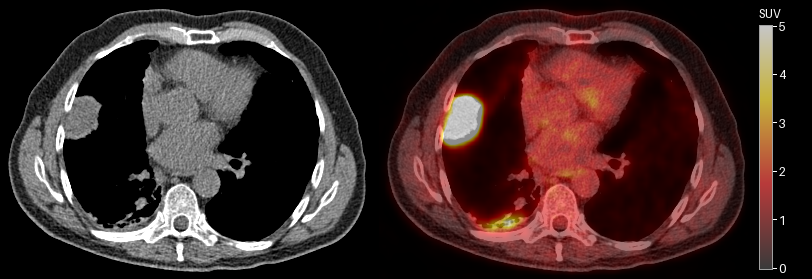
FDG PET/CT, axial slice; CT on the left, PET fused with CT on the right.
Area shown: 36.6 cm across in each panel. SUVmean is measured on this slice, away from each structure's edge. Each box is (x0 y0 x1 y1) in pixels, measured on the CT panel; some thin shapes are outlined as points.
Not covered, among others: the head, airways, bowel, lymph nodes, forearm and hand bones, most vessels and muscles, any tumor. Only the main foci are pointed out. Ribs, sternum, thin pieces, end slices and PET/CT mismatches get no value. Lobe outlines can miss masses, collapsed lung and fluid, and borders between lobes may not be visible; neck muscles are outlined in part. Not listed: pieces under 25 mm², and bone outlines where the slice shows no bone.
Thoracic level.
Left lower lobe (206 137 317 240): SUVmean 0.5. Right lower lobe, (70 154 159 222), SUVmean 0.7. Right middle lobe (64 41 157 183): SUVmean 0.5. The left upper lobe is at (220 41 319 151), SUVmean 0.5. The myocardium is at (201 63 257 122), SUVmean 1.8. Left atrium, (155 121 217 168), SUVmean 1.8. Right atrium (140 77 156 128): SUVmean 1.7. Right ventricle (166 50 228 99): SUVmean 1.6. Aorta, (153 90 192 123) and (192 169 220 197), SUVmean 1.8. The left deep back muscles are at (184 240 226 259), SUVmean 1.1. Right deep back muscles, (133 240 174 257), SUVmean 1.0. The left scapula is at (302 182 338 221). The right scapula is at outline 35,157 38,157 42,162 44,178 49,187 61,195 62,201 58,201 51,194 47,186 35,173. The sternum is at (184 30 217 44). Vertebrae (parts of two levels) outline 177,184 185,184 196,197 199,211 196,225 212,241 211,245 192,234 183,234 189,226 189,218 183,214 172,218 172,228 177,234 166,234 154,242 147,242 147,237 166,223 164,198 and (177 243 182 259): SUVmean 1.8. Right ribs at (95 37 130 59) and (64 86 75 111) and (56 127 63 151) and (61 170 72 203) and outline 159,212 163,217 162,223 140,239 115,241 93,233 137,231 149,225. Left ribs at (267 41 288 57) and (315 103 323 131) and (312 160 322 188) and (289 198 308 226) and (198 214 219 241) and (225 240 269 250).
Focal uptake in the right lung field, in or next to the right middle lobe, at (64 94 104 145): peak above SUV 5, the top of the scale. A focus of increased uptake lies in the chest, right of the midline, next to a right rib and the right lower lobe, at (109 217 139 229); peak SUV 4.9 in this picture.